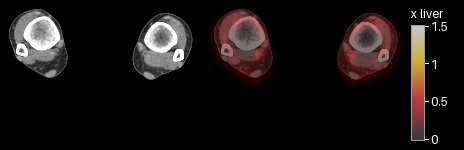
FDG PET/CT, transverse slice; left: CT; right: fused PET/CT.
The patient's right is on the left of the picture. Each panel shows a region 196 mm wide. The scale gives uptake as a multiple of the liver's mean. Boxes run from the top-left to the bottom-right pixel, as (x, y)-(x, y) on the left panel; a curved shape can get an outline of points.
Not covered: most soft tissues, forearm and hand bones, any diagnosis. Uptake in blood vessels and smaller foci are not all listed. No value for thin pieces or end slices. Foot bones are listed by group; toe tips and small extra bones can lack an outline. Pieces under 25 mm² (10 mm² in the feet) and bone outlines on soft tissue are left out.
Lower legs.
Left fibula: (173, 49)-(183, 61). Right fibula: (16, 43)-(27, 56). Left tibia (144, 22)-(177, 52): mean uptake 0.1 times the liver's. Right tibia (23, 16)-(59, 50): mean uptake 0.1 times the liver's.